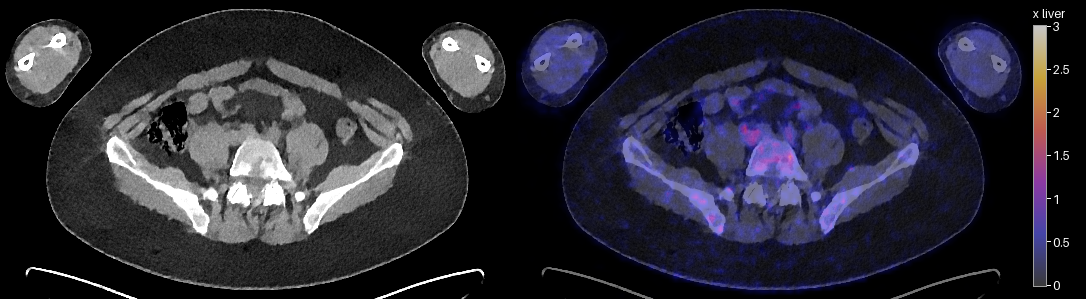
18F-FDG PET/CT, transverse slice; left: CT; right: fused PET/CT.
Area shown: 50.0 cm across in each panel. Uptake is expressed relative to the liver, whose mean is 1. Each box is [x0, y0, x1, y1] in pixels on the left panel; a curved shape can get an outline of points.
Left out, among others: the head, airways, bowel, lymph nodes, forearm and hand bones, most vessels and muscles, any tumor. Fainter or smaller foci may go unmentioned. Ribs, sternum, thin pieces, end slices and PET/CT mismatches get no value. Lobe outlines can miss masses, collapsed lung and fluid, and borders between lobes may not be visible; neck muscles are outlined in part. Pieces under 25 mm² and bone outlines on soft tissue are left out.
Pelvis.
Outlined structures:
- Left iliac artery: [268, 126, 280, 138]
- Right iliac artery: [240, 122, 254, 134]
- Left iliac vein: [246, 133, 271, 140]
- Right iliac vein: [228, 130, 243, 145]
- Left deep back muscles: [263, 209, 300, 242]; mean uptake 0.2 times the liver's
- Right deep back muscles: [212, 202, 251, 240]; mean uptake 0.3 times the liver's
- Left gluteus medius: outline 386,169 394,170 393,183 387,191 347,214 326,220 326,213 335,202; mean uptake 0.2 times the liver's
- Right gluteus medius: outline 114,166 173,199 187,215 187,222 180,222 127,195 112,177; mean uptake 0.3 times the liver's
- Left psoas: [286, 126, 325, 168]; mean uptake 0.2 times the liver's
- Left iliacus: outline 375,150 382,152 367,168 330,188 323,186 324,179 329,175 364,161; mean uptake 0.3 times the liver's
- Right psoas: [189, 124, 228, 169]; mean uptake 0.2 times the liver's
- Right iliacus: outline 135,152 161,169 179,170 190,186 183,188 172,185 149,174 141,168; mean uptake 0.3 times the liver's
- Left ilium: outline 394,141 401,141 404,148 400,162 379,171 339,197 327,207 318,221 317,230 305,234 302,220 318,195 358,180 375,167; mean uptake 0.6 times the liver's
- Right ilium: outline 112,134 125,143 132,159 150,177 195,195 201,210 209,218 206,236 196,233 187,212 165,191 153,187 143,177 107,157 106,141; mean uptake 0.6 times the liver's
- Sacrum: [201, 188, 218, 200] and [293, 191, 306, 200]
- Vertebra: [232, 141, 286, 177] and [232, 188, 246, 203] and [265, 189, 280, 205]; mean uptake 0.8 times the liver's